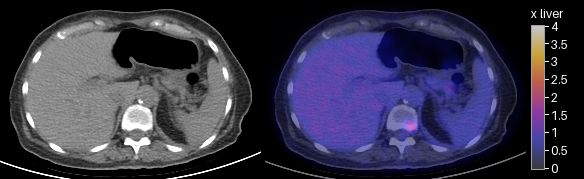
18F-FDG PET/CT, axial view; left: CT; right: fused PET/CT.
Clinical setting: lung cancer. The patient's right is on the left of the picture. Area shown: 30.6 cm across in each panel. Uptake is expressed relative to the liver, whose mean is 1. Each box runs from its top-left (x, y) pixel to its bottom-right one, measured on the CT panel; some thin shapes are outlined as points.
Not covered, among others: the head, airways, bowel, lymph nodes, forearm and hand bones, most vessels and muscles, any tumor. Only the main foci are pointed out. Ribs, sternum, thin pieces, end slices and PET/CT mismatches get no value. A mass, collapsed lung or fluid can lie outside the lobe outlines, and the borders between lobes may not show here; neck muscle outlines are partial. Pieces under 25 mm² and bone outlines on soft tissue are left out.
Abdomen.
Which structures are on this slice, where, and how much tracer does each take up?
| Structure | Location | Uptake |
|---|---|---|
| liver | (28, 32) to (137, 148) | mean uptake on this slice 1.0 times the whole liver's mean |
| pancreas | (162, 76) to (186, 93) | - |
| spleen | (177, 58) to (227, 143) | about 0.8 x liver |
| stomach with its contents | (111, 28) to (200, 88) | about 0.3 x liver |
| aorta | (137, 85) to (158, 105) | about 0.8 x liver |
| IVC | (118, 98) to (123, 102) | - |
| portal or splenic vein | (95, 79) to (105, 84) | - |
| left paraspinal muscles | (140, 144) to (175, 160) | about 0.3 x liver |
| right paraspinal muscles | (96, 145) to (132, 159) | about 0.4 x liver |
| vertebrae (parts of two levels) | (130, 105) to (150, 117) and (122, 109) to (147, 129) and (125, 140) to (148, 152) | - |
| right ribs | (33, 51) to (40, 62) and (23, 82) to (27, 93) and (27, 113) to (33, 127) and (49, 143) to (63, 152) and (91, 144) to (106, 151) | - |
| left ribs | (208, 40) to (217, 51) and (223, 67) to (228, 79) and (226, 98) to (231, 113) and (201, 135) to (215, 147) and (168, 146) to (181, 151) | - |